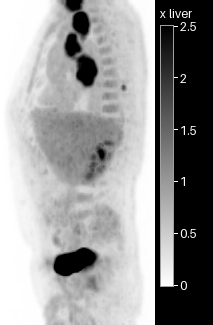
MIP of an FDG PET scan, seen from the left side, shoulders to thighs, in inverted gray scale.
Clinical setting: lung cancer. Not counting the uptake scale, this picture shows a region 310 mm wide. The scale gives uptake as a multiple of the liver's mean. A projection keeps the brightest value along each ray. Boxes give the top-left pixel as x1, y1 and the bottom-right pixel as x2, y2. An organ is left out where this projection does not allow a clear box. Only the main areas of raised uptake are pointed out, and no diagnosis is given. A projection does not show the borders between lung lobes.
| Structure | Location | Uptake |
|---|---|---|
| liver | x1=28 y1=109 x2=127 y2=188 | around 1.1 on the scale as projected |
| bladder | x1=52 y1=247 x2=96 y2=278 | peak above the display maximum of 2.5 x liver |
| kidney region | x1=81 y1=129 x2=119 y2=185 | peak above the display maximum of 2.5 x liver |
Increased uptake at the level of the chest covers x1=63 y1=9 x2=98 y2=88 (peak above the display maximum of 2.5 x liver). Focal uptake at the level of the lower neck, at x1=64 y1=0 x2=84 y2=13: peak above the display maximum of 2.5 x liver.